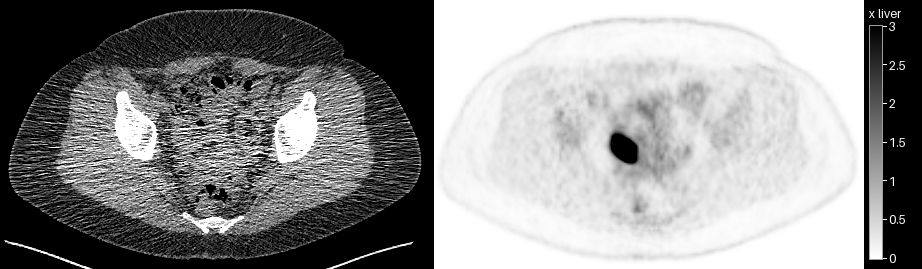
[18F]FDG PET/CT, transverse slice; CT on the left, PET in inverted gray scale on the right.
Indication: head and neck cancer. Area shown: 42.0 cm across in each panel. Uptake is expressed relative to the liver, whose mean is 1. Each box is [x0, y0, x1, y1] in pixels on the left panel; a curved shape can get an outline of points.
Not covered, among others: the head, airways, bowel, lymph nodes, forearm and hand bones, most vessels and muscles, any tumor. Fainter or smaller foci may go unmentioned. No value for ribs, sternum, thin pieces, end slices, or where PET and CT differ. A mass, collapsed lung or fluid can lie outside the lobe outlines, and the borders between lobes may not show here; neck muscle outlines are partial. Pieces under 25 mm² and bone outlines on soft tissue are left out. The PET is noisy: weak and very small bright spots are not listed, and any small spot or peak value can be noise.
Pelvis.
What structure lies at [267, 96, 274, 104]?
Left external iliac or femoral artery.
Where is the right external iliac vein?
At [158, 98, 167, 112].
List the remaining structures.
Right ilium and acetabulum: [115, 91, 156, 158]; mean uptake 0.7 times the liver's
Right gluteus medius: [65, 84, 103, 161]; mean uptake 0.3 times the liver's
Left gluteus maximus: outline 363,136 368,141 371,155 365,174 351,189 301,209 271,228 250,229 247,226 250,213 262,199 293,179 311,175 342,158; mean uptake 0.3 times the liver's
Right external iliac artery: [151, 90, 160, 98]
Left gluteus medius: [326, 79, 363, 160]; mean uptake 0.3 times the liver's
Left external iliac or femoral vein: [259, 104, 271, 120]
Right gluteus minimus: [96, 84, 123, 152]; mean uptake 0.3 times the liver's
Left iliopsoas: [273, 68, 315, 112]; mean uptake 0.3 times the liver's
Left ilium and acetabulum: [275, 92, 317, 163]; mean uptake 0.6 times the liver's
Right gluteus maximus: outline 65,149 154,190 183,219 183,228 164,229 142,222 71,185 62,169; mean uptake 0.3 times the liver's
Left gluteus minimus: [312, 89, 332, 155]; mean uptake 0.3 times the liver's
Sacrum: [182, 213, 242, 232]
Right iliopsoas: [118, 72, 158, 117]; mean uptake 0.4 times the liver's
There is increased uptake at [176, 132, 204, 163] (peak above 3 times the liver's mean, the top of the scale).